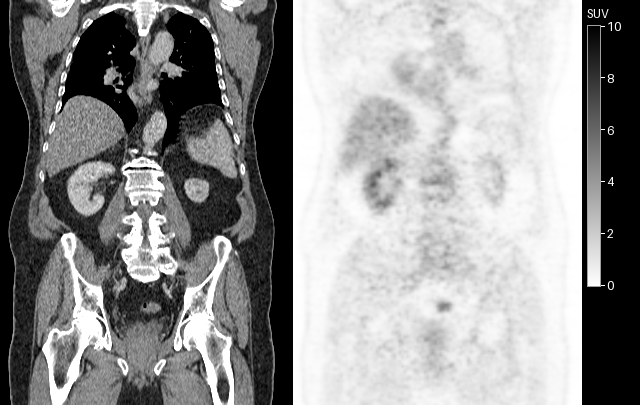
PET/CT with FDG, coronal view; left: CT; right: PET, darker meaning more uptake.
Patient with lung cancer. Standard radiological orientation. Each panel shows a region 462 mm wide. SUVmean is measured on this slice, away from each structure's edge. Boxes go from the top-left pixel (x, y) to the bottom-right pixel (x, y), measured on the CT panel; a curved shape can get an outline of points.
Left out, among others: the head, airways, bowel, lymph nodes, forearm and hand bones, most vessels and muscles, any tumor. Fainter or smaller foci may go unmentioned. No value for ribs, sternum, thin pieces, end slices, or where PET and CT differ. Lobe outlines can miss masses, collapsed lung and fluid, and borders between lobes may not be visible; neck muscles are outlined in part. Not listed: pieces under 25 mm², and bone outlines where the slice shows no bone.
The plane lies in the middle of the trunk.
Left kidney (185, 178) to (208, 201): SUVmean 1.6. The right kidney is at (67, 161) to (114, 215), SUVmean 3.6. The liver is at (46, 96) to (124, 177), SUVmean 2.8. Left lower lobe outline (164, 81) (171, 86) (178, 86) (179, 88) (188, 88) (189, 86) (218, 88) (222, 106) (213, 102) (204, 102) (183, 111) (178, 118) (174, 140) (164, 145) (163, 149) (164, 135) (169, 125) (167, 116) (164, 113) (164, 105) (160, 98) (160, 84): SUVmean 0.7. Right lower lobe, outline (71, 71) (81, 71) (82, 73) (92, 73) (93, 75) (98, 73) (107, 91) (114, 96) (121, 94) (122, 90) (124, 90) (125, 95) (135, 109) (135, 121) (129, 130) (127, 130) (119, 114) (96, 96) (80, 93) (79, 95) (70, 96) (62, 104) (65, 84) and (126, 60) to (133, 78), SUVmean 0.8. Right middle lobe: (75, 69) to (100, 74). The left upper lobe is at (166, 13) to (217, 87), SUVmean 0.7. The right upper lobe is at (71, 13) to (133, 70), SUVmean 0.7. Spleen: (186, 118) to (236, 177). Aorta (147, 32) to (172, 70) and (142, 109) to (166, 145) and (127, 82) to (138, 102) and (141, 71) to (145, 76): SUVmean 2.1. Pulmonary artery (163, 62) to (177, 72): SUVmean 2.3. The left gluteus medius is at (224, 253) to (245, 327), SUVmean 1.0. The right gluteus medius is at (35, 246) to (63, 333), SUVmean 1.0. Left gluteus minimus, (213, 277) to (229, 329), SUVmean 1.0. Right gluteus minimus (54, 274) to (75, 325): SUVmean 1.0. Left psoas (163, 180) to (188, 241): SUVmean 1.1. The left iliopsoas is at (187, 251) to (210, 284), SUVmean 1.2. The right psoas is at (101, 184) to (124, 239), SUVmean 1.0. Right iliopsoas (77, 246) to (105, 282): SUVmean 1.3. Left ilium and acetabulum outline (216, 234) (220, 234) (229, 240) (229, 252) (213, 283) (212, 301) (210, 302) (210, 312) (213, 318) (210, 321) (196, 321) (187, 327) (184, 332) (184, 340) (188, 348) (181, 346) (179, 350) (175, 350) (173, 343) (181, 315) (183, 314) (183, 307) (185, 306) (185, 300) (183, 299) (185, 289) (196, 285) (210, 273) (216, 261) (213, 248) (213, 240): SUVmean 1.2. The left inferior pubic (ischiopubic) ramus is at (155, 358) to (165, 374). Right ilium and acetabulum, outline (65, 232) (74, 232) (76, 244) (74, 260) (79, 271) (90, 283) (99, 285) (102, 291) (102, 312) (105, 315) (110, 337) (109, 350) (97, 346) (101, 334) (94, 323) (88, 320) (76, 320) (73, 316) (73, 309) (76, 305) (76, 289) (70, 262) (64, 254) (64, 247) (61, 241), SUVmean 1.1. Right inferior pubic (ischiopubic) ramus and ischium at (117, 358) to (127, 374). Sacrum, outline (166, 255) (170, 255) (178, 264) (171, 275) (159, 269) (157, 278) (146, 280) (145, 282) (137, 280) (130, 275) (131, 272) (134, 274) (147, 274) (150, 268) (154, 266) (158, 270) (161, 262) (166, 260), SUVmean 1.7. Left femur (183, 319) to (233, 404): SUVmean 1.0. Right femur (42, 317) to (101, 404): SUVmean 0.9. Left humerus (220, 0) to (244, 6): SUVmean 0.6. Right humerus at (47, 0) to (66, 5). Left scapula at (221, 2) to (232, 12). The right scapula is at (51, 0) to (74, 16) and (80, 0) to (89, 1), SUVmean 1.1. The vertebrae (parts of 10 levels) are at (137, 0) to (152, 1) and (134, 2) to (155, 18) and (136, 17) to (151, 31) and (139, 32) to (146, 35) and (132, 150) to (136, 153) and (148, 152) to (156, 155) and (122, 157) to (159, 170) and (123, 171) to (163, 188) and (130, 191) to (159, 203) and (122, 212) to (140, 235) and (148, 212) to (165, 231) and (117, 227) to (141, 246) and (148, 227) to (174, 246) and (122, 246) to (169, 269), SUVmean 2.5 outside the focus. Right ribs at (100, 4) to (127, 12) and (83, 19) to (91, 27) and (73, 37) to (78, 46) and (66, 52) to (70, 66) and (60, 71) to (65, 81) and (59, 86) to (64, 95) and (56, 101) to (60, 111) and (49, 122) to (53, 132) and (43, 142) to (47, 151) and (40, 171) to (42, 181). Left ribs at (173, 6) to (191, 12) and (199, 17) to (209, 27) and (211, 34) to (217, 44) and (214, 49) to (219, 59) and (216, 64) to (221, 74) and (218, 79) to (224, 89) and (221, 94) to (227, 106) and (225, 112) to (231, 123) and (233, 133) to (238, 143) and (241, 163) to (243, 173).
Increased uptake in or close to the right kidney lies at (74, 169) to (88, 196), (82, 197) to (96, 207) and (92, 159) to (100, 170); brightest of these: peak SUV 6.4 in this picture.
Focal uptake in the spine, at (137, 178) to (147, 183): peak SUV 4.8 in this picture.
Further areas of uptake in the abdomen or pelvis: (146, 304) to (154, 308); peak SUV 4.9 in this picture.